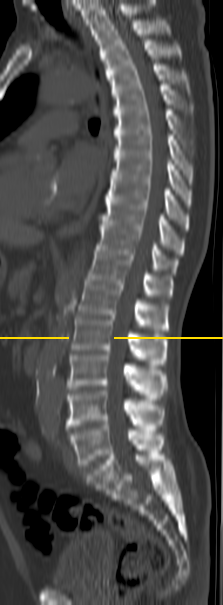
Sagittal CT along the spine; the yellow line, broken over the vertebra, marks the level of the next picture.
The line runs through the body of L2.
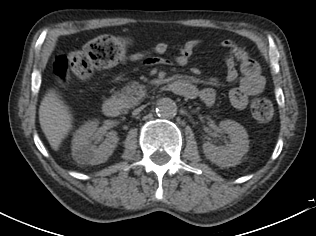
Axial CT, soft-tissue window.
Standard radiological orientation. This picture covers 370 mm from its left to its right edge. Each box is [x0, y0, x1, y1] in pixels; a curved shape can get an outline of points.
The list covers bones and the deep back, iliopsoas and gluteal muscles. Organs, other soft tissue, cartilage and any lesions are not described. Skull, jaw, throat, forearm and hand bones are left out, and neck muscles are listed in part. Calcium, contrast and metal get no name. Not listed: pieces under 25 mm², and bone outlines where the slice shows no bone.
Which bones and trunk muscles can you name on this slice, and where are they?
The L2 vertebra is at outline 158,119 171,122 178,129 178,158 200,171 196,173 179,168 173,172 167,168 161,177 160,197 156,196 159,180 155,171 152,168 147,171 140,164 132,165 144,158 140,144 143,126. Left rib 11 at [273, 141, 282, 158]. The left rib 12 is at [235, 176, 251, 182]. Right rib 10 at [31, 78, 39, 92]. Right rib 11 at [34, 136, 47, 156]. The right rib 12 is at [70, 172, 88, 179]. Left paraspinal muscles at [166, 174, 232, 210]. Right paraspinal muscles: [89, 173, 154, 207]. Left psoas muscle at [185, 130, 198, 160]. The right psoas muscle is at [124, 131, 135, 158].